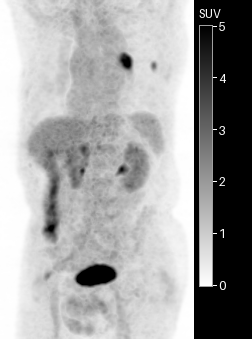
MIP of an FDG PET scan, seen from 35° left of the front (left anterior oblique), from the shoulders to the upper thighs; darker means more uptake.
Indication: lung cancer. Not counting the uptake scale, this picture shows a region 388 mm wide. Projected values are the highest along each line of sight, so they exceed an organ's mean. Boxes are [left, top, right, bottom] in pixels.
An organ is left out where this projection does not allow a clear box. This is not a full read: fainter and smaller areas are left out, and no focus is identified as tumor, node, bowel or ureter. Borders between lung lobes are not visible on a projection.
[{"structure": "spleen", "location": "[129, 110, 164, 161]", "uptake": "projected value about SUV 1.5"}, {"structure": "liver", "location": "[26, 116, 104, 167]", "uptake": "projected value about SUV 2.1"}, {"structure": "right kidney", "location": "[54, 140, 93, 197]", "uptake": "peak SUV 4.4 in this picture"}, {"structure": "left kidney", "location": "[115, 143, 149, 200]", "uptake": "peak SUV 4.8 in this picture"}, {"structure": "urinary bladder", "location": "[73, 262, 118, 288]", "uptake": "peak above SUV 5, the top of the scale"}]
A focus of increased uptake lies over the pulmonary artery, at [119, 53, 132, 71]; peak above SUV 5, the top of the scale.
Further increased uptake at [45, 223, 55, 233] (peak above SUV 5, the top of the scale) lies outside the named organs, though on this projection it may overlap them.